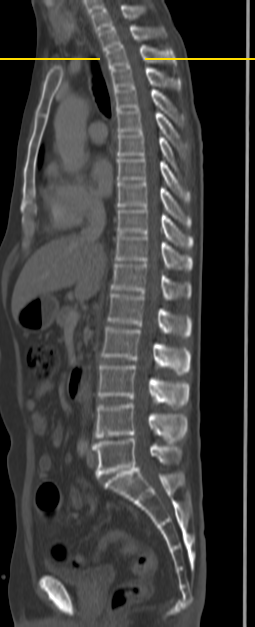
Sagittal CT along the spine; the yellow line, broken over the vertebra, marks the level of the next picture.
The slice is at T3.
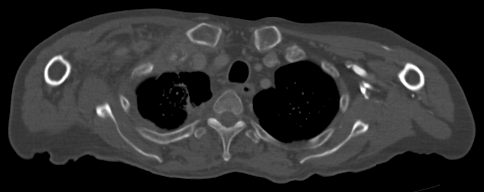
CT, axial slice, bone window.
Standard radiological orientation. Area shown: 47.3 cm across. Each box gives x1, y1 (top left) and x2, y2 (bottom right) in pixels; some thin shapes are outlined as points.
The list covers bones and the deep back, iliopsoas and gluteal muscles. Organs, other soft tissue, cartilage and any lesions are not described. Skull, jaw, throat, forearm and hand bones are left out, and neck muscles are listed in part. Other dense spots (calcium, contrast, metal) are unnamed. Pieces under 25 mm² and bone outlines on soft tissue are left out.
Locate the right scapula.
Outline 103,102 109,105 121,133 139,149 158,156 160,160 136,150 121,136 111,120 101,118 97,114 96,105.
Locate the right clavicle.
At x1=185 y1=23 x2=220 y2=46.
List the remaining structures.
Part of T4: x1=245 y1=130 x2=258 y2=142 and x1=194 y1=127 x2=204 y2=137
T3 vertebra: x1=213 y1=90 x2=243 y2=114 and outline 208,120 216,120 225,127 236,123 244,123 246,126 230,140 227,149 229,159 225,160 222,157 224,143 221,135 208,125
Left humerus: x1=398 y1=62 x2=424 y2=91
Right ribs: x1=131 y1=63 x2=152 y2=77 and x1=120 y1=95 x2=129 y2=112 and outline 198,120 200,121 193,133 167,143 148,139 137,129 169,133
Right humerus: x1=44 y1=54 x2=70 y2=86
Left scapula: outline 357,119 367,123 367,129 363,133 350,138 329,154 301,161 306,156 324,152 339,144 349,134
Left clavicle: x1=254 y1=26 x2=281 y2=50
Right deep back muscles: x1=190 y1=132 x2=220 y2=159
Left ribs: x1=286 y1=46 x2=304 y2=62 and x1=322 y1=63 x2=338 y2=77 and x1=341 y1=95 x2=347 y2=111 and x1=250 y1=121 x2=276 y2=143 and x1=308 y1=129 x2=332 y2=148
Left deep back muscles: x1=233 y1=136 x2=260 y2=157